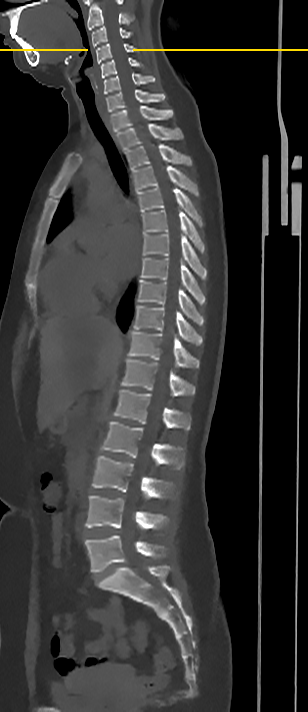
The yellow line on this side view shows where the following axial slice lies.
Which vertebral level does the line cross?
The slice is at C4.
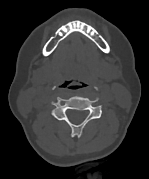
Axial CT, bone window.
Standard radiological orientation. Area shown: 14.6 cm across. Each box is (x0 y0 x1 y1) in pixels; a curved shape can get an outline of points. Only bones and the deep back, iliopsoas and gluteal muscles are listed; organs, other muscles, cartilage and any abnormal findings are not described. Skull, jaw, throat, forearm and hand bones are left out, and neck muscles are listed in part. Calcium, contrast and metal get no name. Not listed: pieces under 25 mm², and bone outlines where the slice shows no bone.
[{"structure": "C4 vertebra", "location": "(50 95 103 138)"}]